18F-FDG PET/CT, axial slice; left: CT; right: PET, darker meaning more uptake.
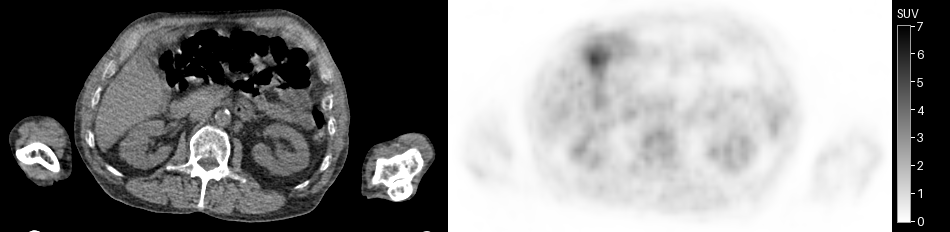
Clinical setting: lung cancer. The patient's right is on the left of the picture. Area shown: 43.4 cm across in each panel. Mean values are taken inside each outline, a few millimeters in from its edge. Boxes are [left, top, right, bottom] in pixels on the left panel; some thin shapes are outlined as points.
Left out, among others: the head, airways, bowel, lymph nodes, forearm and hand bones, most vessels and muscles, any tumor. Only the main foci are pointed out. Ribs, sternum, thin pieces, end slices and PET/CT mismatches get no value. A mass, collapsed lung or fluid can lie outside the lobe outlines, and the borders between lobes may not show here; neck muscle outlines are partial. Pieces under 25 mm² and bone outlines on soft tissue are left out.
Abdominal level.
Left kidney, [253, 124, 309, 175], SUVmean 1.6, similar to the liver. Right kidney [119, 121, 170, 167]: SUVmean 1.9, above the liver. Liver [94, 33, 178, 149]: SUVmean 1.6 outside the focus. The pancreas is at [187, 88, 216, 106], SUVmean 1.4, similar to the liver. Aorta at [214, 110, 230, 124]. The inferior vena cava is at [190, 108, 210, 120]. Left deep back muscles, [208, 182, 278, 212], SUVmean 0.9. The right deep back muscles are at [133, 174, 198, 206], SUVmean 0.9. Left psoas: [233, 139, 241, 167]. Right psoas: [174, 137, 184, 161]. Left humerus [372, 149, 423, 186]: SUVmean 0.3. The right humerus is at [16, 142, 58, 171], SUVmean 0.4. The vertebra is at outline 204,127 226,133 229,141 226,167 238,178 229,175 218,180 210,178 204,187 203,206 197,206 202,179 190,172 168,167 179,167 190,161 191,137, SUVmean 2.1. The right ribs are at [93, 87, 99, 104] and [87, 131, 93, 144] and [107, 165, 121, 175]. Left ribs at [322, 96, 332, 107] and [328, 117, 335, 133] and [321, 154, 330, 169] and [296, 181, 309, 187].
Focal uptake at the edge of the liver, at [141, 51, 156, 66]: peak SUV 5.2 in this picture.